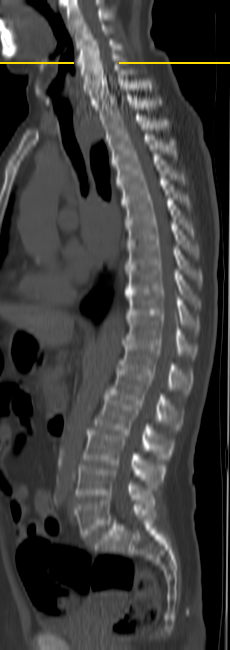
The yellow line on this side view shows where the following axial slice lies.
Level: C5.
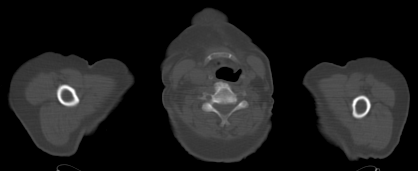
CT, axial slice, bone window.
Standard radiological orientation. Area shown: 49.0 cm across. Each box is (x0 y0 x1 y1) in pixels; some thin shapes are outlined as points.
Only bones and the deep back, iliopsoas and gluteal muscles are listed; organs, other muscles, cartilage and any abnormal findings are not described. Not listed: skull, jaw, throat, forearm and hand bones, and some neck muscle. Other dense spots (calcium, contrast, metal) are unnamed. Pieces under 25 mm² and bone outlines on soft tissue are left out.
Structures:
C5 vertebra: (199 83 236 103) and outline 205,103 210,104 222,115 227,115 237,106 247,105 233,111 226,119 228,124 221,125 221,118 216,112 202,109
Part of C6: (238 101 246 105)
Left humerus: (352 94 370 118)
Right humerus: (56 84 78 106)
Left deep back muscles (part): (231 116 244 129)
Right deep back muscles (part): (199 120 212 129)